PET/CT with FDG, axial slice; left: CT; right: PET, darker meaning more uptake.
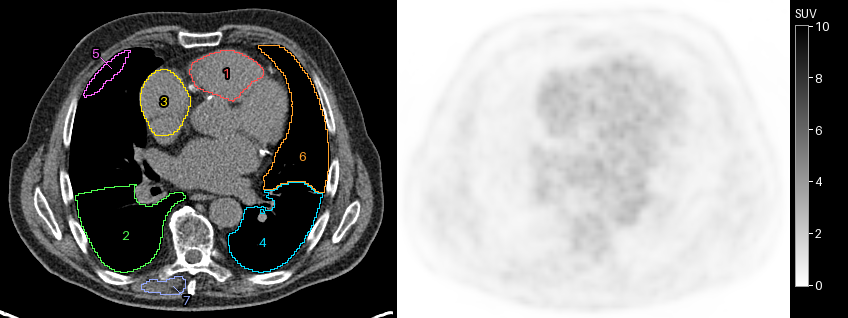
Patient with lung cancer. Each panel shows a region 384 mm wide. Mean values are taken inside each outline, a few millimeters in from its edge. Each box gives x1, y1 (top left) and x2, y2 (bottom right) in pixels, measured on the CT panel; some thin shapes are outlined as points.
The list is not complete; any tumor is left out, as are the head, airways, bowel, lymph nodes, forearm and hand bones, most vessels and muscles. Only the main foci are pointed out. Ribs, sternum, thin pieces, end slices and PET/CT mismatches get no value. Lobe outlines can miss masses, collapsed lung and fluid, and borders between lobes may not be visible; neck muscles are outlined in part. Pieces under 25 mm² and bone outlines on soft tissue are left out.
Chest.
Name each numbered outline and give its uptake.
1: right ventricle, SUVmean 1.9
2: right lower lobe, SUVmean 0.6
3: right atrium, SUVmean 2.1
4: left lower lobe, SUVmean 0.6
5: right upper lobe
6: left upper lobe, SUVmean 0.6
7: right deep back muscles, SUVmean 0.7
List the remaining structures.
Right middle lobe: x1=69 y1=49 x2=162 y2=194; SUVmean 0.6
Myocardium: x1=234 y1=76 x2=290 y2=145; SUVmean 1.7
Left atrium: x1=172 y1=135 x2=256 y2=189; SUVmean 2.0
Left ventricle: x1=252 y1=95 x2=276 y2=129 and x1=232 y1=112 x2=242 y2=129
Aorta: x1=189 y1=101 x2=227 y2=134 and x1=209 y1=198 x2=242 y2=226; SUVmean 2.1
Left deep back muscles: x1=198 y1=276 x2=243 y2=294; SUVmean 0.8
Left scapula: outline 355,201 359,204 356,219 342,236 333,242 333,235 346,209; SUVmean 0.9
Right scapula: outline 37,188 45,198 60,232 60,239 55,236 35,207 34,196; SUVmean 1.0
Sternum: x1=180 y1=32 x2=221 y2=47
Vertebrae (parts of two levels): x1=158 y1=207 x2=228 y2=280 and x1=188 y1=279 x2=194 y2=294; SUVmean 1.8
Right ribs: x1=63 y1=102 x2=74 y2=146 and x1=61 y1=173 x2=73 y2=205 and x1=71 y1=221 x2=86 y2=252 and x1=100 y1=272 x2=133 y2=283
Left ribs: outline 317,79 330,107 334,132 329,131 326,125 325,112 321,106 317,82 315,81 and x1=326 y1=161 x2=337 y2=195 and x1=308 y1=213 x2=327 y2=251 and x1=247 y1=272 x2=290 y2=283